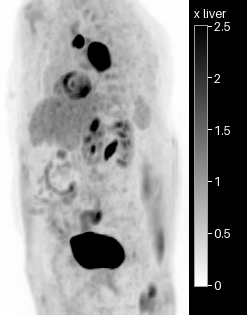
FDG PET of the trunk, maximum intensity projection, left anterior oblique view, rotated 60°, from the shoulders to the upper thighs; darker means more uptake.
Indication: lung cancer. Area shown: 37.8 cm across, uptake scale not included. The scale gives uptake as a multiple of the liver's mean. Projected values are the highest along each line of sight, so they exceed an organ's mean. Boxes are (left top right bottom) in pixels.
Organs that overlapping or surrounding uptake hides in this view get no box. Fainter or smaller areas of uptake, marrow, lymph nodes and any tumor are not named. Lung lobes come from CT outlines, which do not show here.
[{"structure": "heart", "location": "(40 64 100 108)", "uptake": "peak above the display maximum of 2.5 x liver"}, {"structure": "liver", "location": "(26 90 111 153)", "uptake": "around 1.1 on the scale as projected"}, {"structure": "spleen", "location": "(127 94 152 133)", "uptake": "around 0.8 on the scale as projected"}, {"structure": "right kidney", "location": "(78 112 107 173)", "uptake": "peak above the display maximum of 2.5 x liver"}, {"structure": "left kidney", "location": "(104 114 136 173)", "uptake": "peak above the display maximum of 2.5 x liver"}, {"structure": "bladder", "location": "(68 232 126 270)", "uptake": "peak above the display maximum of 2.5 x liver"}]
A focus of increased uptake lies in the chest, right of the midline, at (70 34 84 50); peak above the display maximum of 2.5 x liver. An area of increased uptake lies in the right lung field, in or next to the upper lobe of the right lung, covering (83 43 111 73); peak above the display maximum of 2.5 x liver.
Further areas of uptake project over the abdomen or pelvis at (93 212 101 223); peak above the display maximum of 2.5 x liver.